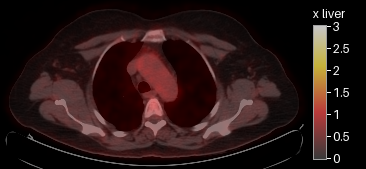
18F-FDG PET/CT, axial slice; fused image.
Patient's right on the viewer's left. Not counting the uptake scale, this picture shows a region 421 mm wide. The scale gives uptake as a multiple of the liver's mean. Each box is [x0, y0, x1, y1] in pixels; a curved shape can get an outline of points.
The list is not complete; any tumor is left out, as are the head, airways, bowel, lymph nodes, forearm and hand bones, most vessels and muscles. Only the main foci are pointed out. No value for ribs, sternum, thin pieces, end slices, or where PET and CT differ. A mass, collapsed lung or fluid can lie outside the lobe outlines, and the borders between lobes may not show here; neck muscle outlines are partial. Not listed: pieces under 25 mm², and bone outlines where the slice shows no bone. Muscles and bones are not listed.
The slice passes through the chest.
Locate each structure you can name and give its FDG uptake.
The upper lobe of the left lung is at [163, 41, 215, 126], about 0.2 x liver. Upper lobe of the right lung, [94, 44, 142, 130], about 0.3 x liver. Aorta [139, 56, 177, 101]: about 0.7 x liver.